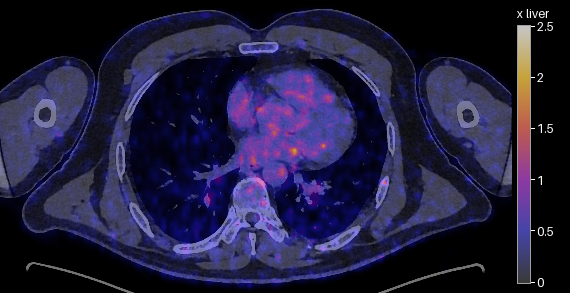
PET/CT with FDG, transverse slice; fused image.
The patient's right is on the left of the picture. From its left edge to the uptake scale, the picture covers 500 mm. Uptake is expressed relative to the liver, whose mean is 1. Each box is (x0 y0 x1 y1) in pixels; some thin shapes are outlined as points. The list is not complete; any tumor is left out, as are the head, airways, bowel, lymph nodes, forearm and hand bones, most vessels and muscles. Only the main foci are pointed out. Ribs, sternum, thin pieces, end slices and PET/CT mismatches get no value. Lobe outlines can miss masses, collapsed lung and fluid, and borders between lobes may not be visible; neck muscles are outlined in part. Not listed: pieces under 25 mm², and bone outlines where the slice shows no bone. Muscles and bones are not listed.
Chest.
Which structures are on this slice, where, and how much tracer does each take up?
The left lower lobe is at (276 167 369 238). Right lower lobe at (130 139 237 242). Right middle lobe at (129 56 255 147). Left upper lobe, outline 325,58 340,62 369,85 386,125 386,155 380,178 370,193 352,176 333,166 358,140 359,116 345,85 331,70 315,61, mean uptake 0.2 times the liver's. Right upper lobe at (199 56 251 64). The myocardium is at (297 99 357 164), mean uptake 0.4 times the liver's. Left atrium, (240 131 303 161), mean uptake 0.8 times the liver's. Right atrium (224 83 254 128): mean uptake 0.8 times the liver's. The left ventricle is at (289 115 344 153), mean uptake 0.6 times the liver's. Right ventricle, (266 68 334 108), mean uptake 0.7 times the liver's. Aorta, (256 101 287 129) and (262 162 287 186), mean uptake 0.8 times the liver's.